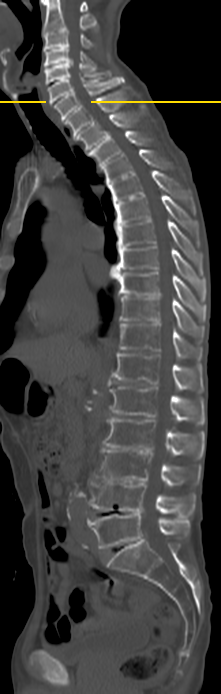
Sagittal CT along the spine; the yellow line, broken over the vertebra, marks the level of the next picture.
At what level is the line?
Level: C7.
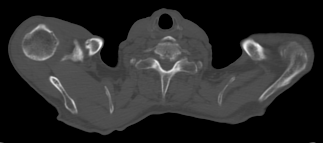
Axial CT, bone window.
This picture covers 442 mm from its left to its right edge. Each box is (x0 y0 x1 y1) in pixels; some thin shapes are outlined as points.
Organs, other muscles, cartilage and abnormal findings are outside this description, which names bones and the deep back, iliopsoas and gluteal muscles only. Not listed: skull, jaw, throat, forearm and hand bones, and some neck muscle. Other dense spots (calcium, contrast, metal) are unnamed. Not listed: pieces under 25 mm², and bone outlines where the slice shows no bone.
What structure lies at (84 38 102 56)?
Right clavicle.
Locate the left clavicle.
At (242 38 269 59) and (280 49 283 56).
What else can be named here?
Right rib 1: (130 59 135 63)
Right humerus: (21 24 59 61)
Left scapula: outline 292,42 297,43 306,55 304,68 288,83 277,88 263,100 259,100 260,96 286,70 289,60 284,56 284,49 and outline 233,76 235,79 224,93 222,101 219,103 217,101 221,89
Left rib 1: (197 62 201 66)
Left paraspinal muscles: (170 77 191 99)
Part of C6: (162 36 174 41)
C7: (143 43 190 58)
Right scapula: (57 39 85 62) and outline 49,76 54,76 60,81 73,100 77,110 76,113 72,113 65,106 63,95 50,82 and (106 89 112 112)
Right paraspinal muscles: (140 72 159 98)
Part of T1: outline 147,58 156,59 165,71 170,70 176,61 185,58 188,62 195,63 196,71 193,73 176,71 169,80 163,99 160,72 151,67 137,68 135,66 138,60